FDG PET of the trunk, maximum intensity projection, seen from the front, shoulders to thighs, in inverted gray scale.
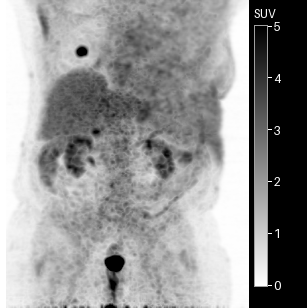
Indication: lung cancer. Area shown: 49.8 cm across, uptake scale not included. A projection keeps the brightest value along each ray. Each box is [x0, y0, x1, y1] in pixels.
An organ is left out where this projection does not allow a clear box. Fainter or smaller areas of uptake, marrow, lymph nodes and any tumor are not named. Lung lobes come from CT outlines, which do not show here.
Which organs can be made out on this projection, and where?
From top to bottom:
Liver: [39, 66, 150, 141]; projected value about SUV 3.1
Right kidney: [59, 130, 96, 180]; peak SUV 4.9 in this picture
Left kidney: [137, 133, 177, 182]; peak over SUV 5, where the scale ends
Urinary bladder: [101, 253, 127, 273]; peak over SUV 5, where the scale ends
A focus of increased uptake lies in the right lung field, in or next to the right upper lobe, at [75, 46, 87, 57]; peak over SUV 5, where the scale ends. There is a focus of increased uptake in the region below the hip bones, near the midline (peak over SUV 5, where the scale ends), at [103, 302, 115, 307].
Further increased uptake at [107, 271, 117, 292] (peak over SUV 5, where the scale ends) lies outside the named organs, though on this projection it may overlap them.